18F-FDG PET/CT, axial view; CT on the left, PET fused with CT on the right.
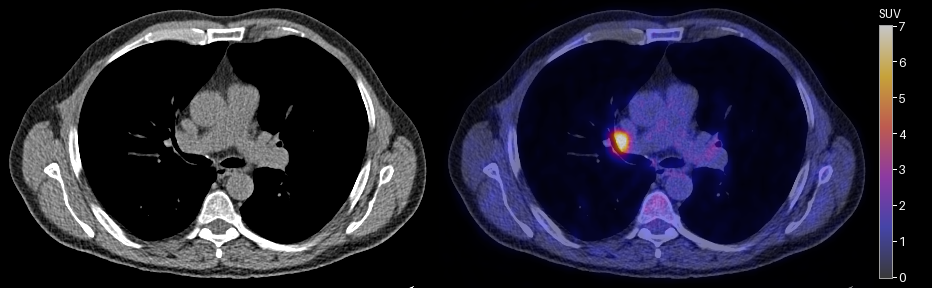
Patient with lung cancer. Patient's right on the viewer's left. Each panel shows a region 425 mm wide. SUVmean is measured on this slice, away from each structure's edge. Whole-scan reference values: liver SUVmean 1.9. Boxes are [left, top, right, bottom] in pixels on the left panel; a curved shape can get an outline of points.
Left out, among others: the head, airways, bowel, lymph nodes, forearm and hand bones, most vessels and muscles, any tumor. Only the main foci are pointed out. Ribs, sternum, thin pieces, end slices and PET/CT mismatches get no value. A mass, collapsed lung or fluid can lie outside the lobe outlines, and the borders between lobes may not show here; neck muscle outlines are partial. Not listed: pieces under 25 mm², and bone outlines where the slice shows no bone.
The slice passes through the chest.
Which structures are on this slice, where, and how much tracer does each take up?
Structures:
Left lower lobe: [241, 167, 356, 242]; SUVmean 0.4, well below the liver
Right lower lobe: [101, 166, 214, 240]; SUVmean 0.4, well below the liver
Left upper lobe: [227, 36, 366, 174]; SUVmean 0.3, well below the liver
Right upper lobe: [78, 41, 226, 199]; SUVmean 0.3, well below the liver
Aorta: [190, 92, 225, 125] and [226, 172, 254, 200]; SUVmean 1.4, below the liver
Pulmonary artery: outline 235,83 249,84 259,92 259,105 251,116 248,132 258,143 286,153 288,160 282,168 253,162 235,145 206,152 181,148 183,139 197,138 220,122 226,114 227,89; SUVmean 1.4, below the liver
Left deep back muscles: [224, 241, 265, 263]; SUVmean 0.9
Right deep back muscles: [178, 241, 214, 262]; SUVmean 1.0
Left scapula: outline 386,166 391,166 393,171 389,180 381,185 380,193 377,195 378,200 373,202 362,222 348,232 348,227 366,213 373,198 372,194 378,187 380,171
Right scapula: outline 52,163 59,168 70,208 82,222 89,226 92,236 84,230 67,207 60,182 45,172 45,168
Sternum: [207, 27, 244, 42]
Vertebrae (parts of two levels): [200, 192, 237, 223] and [200, 230, 239, 246] and [216, 249, 220, 257]; SUVmean 2.0
Right ribs: [109, 33, 154, 62] and [70, 129, 80, 177] and outline 93,206 102,210 127,240 140,246 136,248 116,239 99,222 93,212 and [187, 221, 200, 237]
Left ribs: [358, 81, 374, 126] and [350, 164, 368, 209] and outline 238,218 248,231 261,239 278,246 305,248 264,248 238,230 236,226
A focus of increased uptake lies in the chest, right of the midline, next to the right upper lobe and the pulmonary artery, at [169, 129, 190, 156]; peak above SUV 7, the top of the scale.